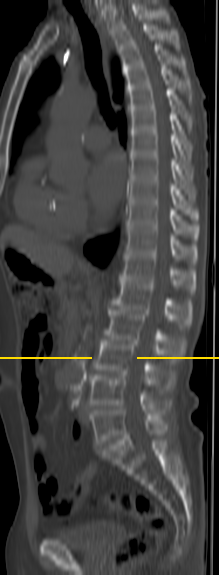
Sagittal CT along the spine; the yellow line, broken over the vertebra, marks the level of the next picture.
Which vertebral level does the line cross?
Level: L3.
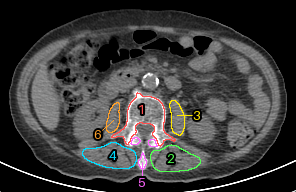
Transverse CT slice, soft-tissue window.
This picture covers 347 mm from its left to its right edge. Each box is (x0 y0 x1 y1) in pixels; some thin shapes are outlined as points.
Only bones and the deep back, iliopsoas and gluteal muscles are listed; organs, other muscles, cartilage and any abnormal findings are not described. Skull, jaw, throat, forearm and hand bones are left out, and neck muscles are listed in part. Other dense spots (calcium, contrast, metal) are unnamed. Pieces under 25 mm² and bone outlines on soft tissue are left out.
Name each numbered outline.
1: L3 vertebra
2: left deep back muscles
3: left psoas
4: right deep back muscles
5: L2 vertebra
6: right psoas